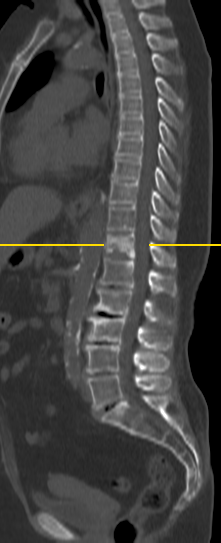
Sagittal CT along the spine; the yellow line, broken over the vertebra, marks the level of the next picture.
Level: T12.
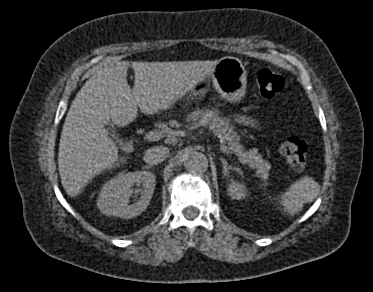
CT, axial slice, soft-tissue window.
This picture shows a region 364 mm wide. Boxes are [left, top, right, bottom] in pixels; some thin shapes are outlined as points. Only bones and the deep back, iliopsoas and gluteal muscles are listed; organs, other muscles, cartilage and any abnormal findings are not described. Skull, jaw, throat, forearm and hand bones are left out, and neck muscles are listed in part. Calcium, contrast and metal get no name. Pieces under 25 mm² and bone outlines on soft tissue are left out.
Labeled structures:
T12 vertebra: [169, 175, 212, 230]
Left 9th rib: [320, 109, 325, 131]
Left 10th rib: [299, 199, 319, 222]
Left 11th rib: [255, 239, 270, 245]
Left 12th rib: [212, 206, 217, 217]
Right 9th rib: [55, 101, 64, 123]
Right 10th rib: [55, 187, 74, 215]
Right 11th rib: [112, 241, 131, 246]
Right 12th rib: [161, 210, 170, 222]
Left deep back muscles: [197, 227, 251, 260]
Right deep back muscles: [132, 229, 185, 262]